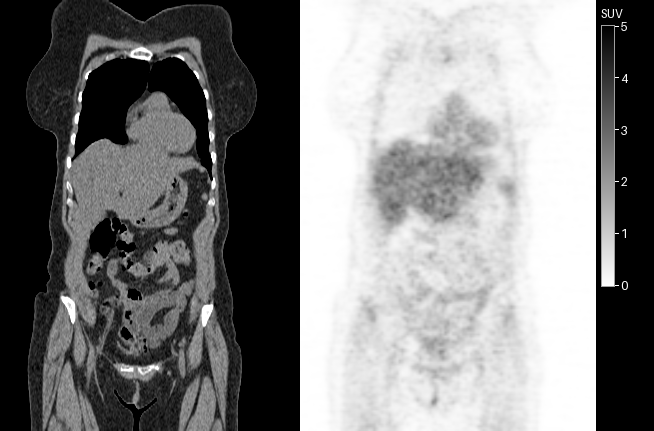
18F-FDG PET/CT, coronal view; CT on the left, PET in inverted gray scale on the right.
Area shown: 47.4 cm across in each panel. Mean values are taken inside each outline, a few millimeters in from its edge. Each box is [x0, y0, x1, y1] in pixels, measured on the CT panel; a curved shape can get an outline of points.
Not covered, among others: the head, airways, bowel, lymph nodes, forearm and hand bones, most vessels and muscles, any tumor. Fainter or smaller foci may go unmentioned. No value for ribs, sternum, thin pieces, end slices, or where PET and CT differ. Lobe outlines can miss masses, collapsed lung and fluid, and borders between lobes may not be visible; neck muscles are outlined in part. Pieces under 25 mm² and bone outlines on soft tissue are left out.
The plane lies in the front part of the trunk.
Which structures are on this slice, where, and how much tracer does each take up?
[{"structure": "gallbladder", "location": "[100, 210, 105, 220]"}, {"structure": "liver", "location": "[72, 139, 194, 231]", "uptake": "SUVmean 2.2"}, {"structure": "left lower lobe", "location": "[201, 159, 211, 175]"}, {"structure": "right middle lobe", "location": "[74, 99, 132, 153]", "uptake": "SUVmean 0.3"}, {"structure": "left upper lobe", "location": "[148, 58, 209, 160]", "uptake": "SUVmean 0.4"}, {"structure": "right upper lobe", "location": "[82, 60, 148, 100]", "uptake": "SUVmean 0.4"}, {"structure": "spleen", "location": "[203, 193, 206, 198]"}, {"structure": "stomach", "location": "[130, 174, 186, 228]", "uptake": "SUVmean 1.4"}, {"structure": "myocardium", "location": "outline 168,112 183,114 195,129 196,138 194,143 185,153 171,151 163,138 161,122", "uptake": "SUVmean 1.3"}, {"structure": "left ventricle", "location": "[168, 118, 191, 149]", "uptake": "SUVmean 1.7"}, {"structure": "right ventricle", "location": "[129, 94, 170, 153]", "uptake": "SUVmean 1.5"}, {"structure": "left external iliac or femoral artery", "location": "[179, 349, 184, 376]"}, {"structure": "right external iliac or femoral artery", "location": "[87, 347, 93, 374]"}, {"structure": "right gluteus medius", "location": "[49, 322, 59, 344]"}, {"structure": "right gluteus minimus", "location": "[64, 313, 67, 323]"}, {"structure": "left iliopsoas", "location": "[189, 319, 202, 366]", "uptake": "SUVmean 0.8"}, {"structure": "right iliopsoas", "location": "[74, 326, 85, 363]", "uptake": "SUVmean 0.7"}, {"structure": "left ilium", "location": "[201, 304, 212, 325]", "uptake": "SUVmean 1.1"}, {"structure": "left pubic bone near the pubic tubercle", "location": "[139, 365, 153, 374]"}, {"structure": "right ilium", "location": "[62, 296, 75, 323]", "uptake": "SUVmean 1.2"}, {"structure": "right pubic bone near the pubic tubercle", "location": "[120, 364, 132, 370]"}, {"structure": "sternum", "location": "[131, 47, 150, 59]"}, {"structure": "right ribs", "location": "[85, 73, 87, 80] and [79, 92, 81, 100] and [74, 114, 78, 123] and [71, 135, 75, 145] and [67, 157, 70, 168] and [67, 182, 71, 190]"}, {"structure": "left ribs", "location": "[175, 54, 183, 61] and [193, 71, 198, 78] and [203, 90, 207, 98] and [207, 111, 210, 119] and [209, 133, 213, 141] and [211, 152, 214, 162] and [211, 178, 214, 188] and [211, 199, 214, 203]"}]